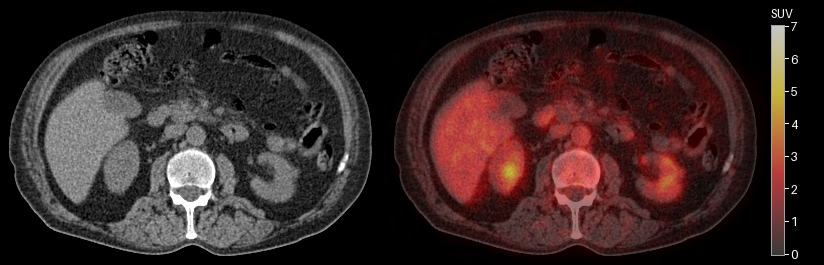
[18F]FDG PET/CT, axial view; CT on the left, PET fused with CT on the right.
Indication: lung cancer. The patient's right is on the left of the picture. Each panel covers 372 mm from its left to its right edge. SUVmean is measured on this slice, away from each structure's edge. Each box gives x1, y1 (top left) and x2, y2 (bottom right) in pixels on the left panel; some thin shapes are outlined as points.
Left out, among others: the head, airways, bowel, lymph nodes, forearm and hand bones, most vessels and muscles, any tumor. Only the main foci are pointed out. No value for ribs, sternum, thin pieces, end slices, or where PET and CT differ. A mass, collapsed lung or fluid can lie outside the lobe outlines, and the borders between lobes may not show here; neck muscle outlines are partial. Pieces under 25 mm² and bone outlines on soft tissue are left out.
The slice passes through the abdomen.
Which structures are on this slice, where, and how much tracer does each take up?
The gallbladder is at x1=103 y1=90 x2=136 y2=114, SUVmean 1.4, below the liver. The left kidney is at x1=251 y1=152 x2=294 y2=202, SUVmean 2.5, similar to the liver. The right kidney is at x1=104 y1=141 x2=139 y2=192, SUVmean 3.0, above the liver. The liver is at x1=44 y1=79 x2=128 y2=202, SUVmean 2.3. Pancreas x1=166 y1=99 x2=200 y2=120: SUVmean 1.5, below the liver. Aorta x1=186 y1=124 x2=205 y2=145: SUVmean 2.4, similar to the liver. Inferior vena cava x1=164 y1=122 x2=185 y2=137: SUVmean 2.0, similar to the liver. Left deep back muscles x1=198 y1=206 x2=268 y2=245: SUVmean 0.8. The right deep back muscles are at x1=120 y1=206 x2=183 y2=243, SUVmean 0.7. Left psoas, x1=217 y1=156 x2=234 y2=192, SUVmean 1.1. Right psoas, x1=151 y1=158 x2=163 y2=189, SUVmean 0.9. The vertebra is at x1=166 y1=149 x2=214 y2=186 and outline 209,192 210,197 206,199 205,205 197,205 193,209 193,229 196,235 187,237 186,209 182,203 174,203 171,193 180,196 187,203 193,203, SUVmean 2.2. The left rib is at x1=338 y1=155 x2=347 y2=169.
Increased uptake in or close to the right kidney lies at x1=119 y1=165 x2=129 y2=177; peak SUV 5.2 in this picture.